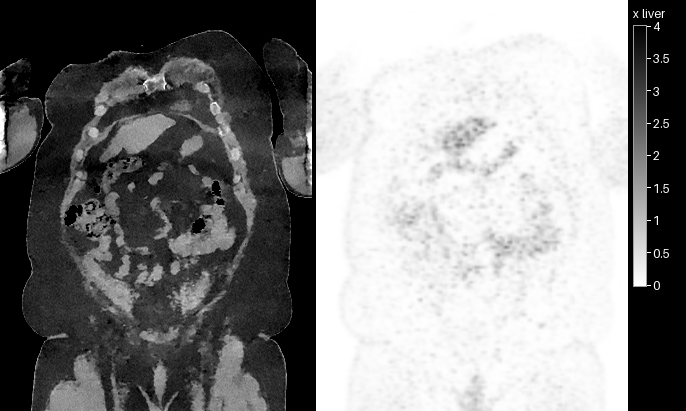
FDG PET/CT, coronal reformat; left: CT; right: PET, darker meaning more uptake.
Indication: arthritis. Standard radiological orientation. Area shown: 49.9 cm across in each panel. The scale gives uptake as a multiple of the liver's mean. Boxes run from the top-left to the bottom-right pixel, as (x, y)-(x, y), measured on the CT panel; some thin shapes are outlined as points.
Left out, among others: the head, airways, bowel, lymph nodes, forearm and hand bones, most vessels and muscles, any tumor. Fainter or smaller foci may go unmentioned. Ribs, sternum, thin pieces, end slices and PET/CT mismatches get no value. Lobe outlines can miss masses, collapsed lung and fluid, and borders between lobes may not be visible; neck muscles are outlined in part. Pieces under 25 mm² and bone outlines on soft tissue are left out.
The plane lies in the front part of the trunk.
The liver is at (100, 112)-(174, 160), here 0.8 times the whole liver's mean. The right ventricle is at (173, 99)-(189, 109). Sternum at (144, 75)-(164, 90).